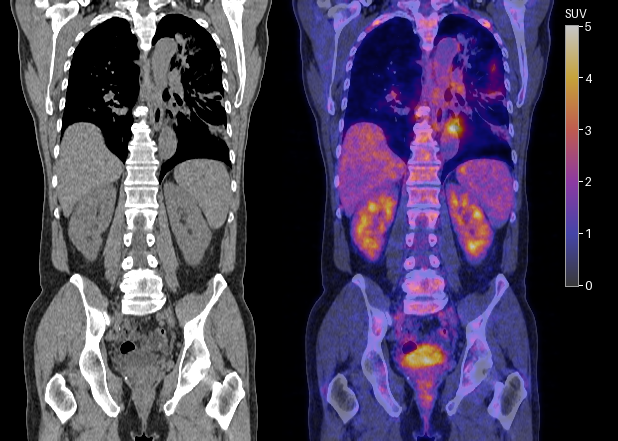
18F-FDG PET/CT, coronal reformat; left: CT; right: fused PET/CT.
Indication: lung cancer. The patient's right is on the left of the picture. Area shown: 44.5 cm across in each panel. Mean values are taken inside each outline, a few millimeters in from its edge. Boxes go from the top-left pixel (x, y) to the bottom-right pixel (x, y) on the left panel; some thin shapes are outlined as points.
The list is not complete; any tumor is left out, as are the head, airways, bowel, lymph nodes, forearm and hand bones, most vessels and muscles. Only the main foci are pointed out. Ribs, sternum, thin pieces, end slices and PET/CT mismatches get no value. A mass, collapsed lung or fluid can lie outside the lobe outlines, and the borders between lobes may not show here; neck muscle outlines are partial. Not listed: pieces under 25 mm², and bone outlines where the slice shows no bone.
The plane lies in the back part of the trunk.
Structures:
Bladder: (125, 351) to (155, 363); peak above the display maximum of SUV 5
Left kidney: (166, 182) to (210, 260); mean SUV 2.8
Right kidney: (68, 184) to (114, 260); mean SUV 2.8
Liver: (57, 122) to (121, 217); mean SUV 2.2
Lower lobe of the left lung: (159, 165) to (163, 181)
Lower lobe of the right lung: (61, 68) to (138, 162); mean SUV 0.9
Upper lobe of the left lung: (152, 15) to (196, 42) and (199, 26) to (213, 44); mean SUV 0.5
Upper lobe of the right lung: (67, 17) to (137, 95); mean SUV 0.6
Spleen: (174, 160) to (229, 228); mean SUV 1.9
Aorta: (152, 39) to (175, 91) and (158, 126) to (176, 159); mean SUV 1.6
Left iliac vein: (164, 310) to (173, 326)
Pulmonary artery: (167, 71) to (176, 80)
Left gluteus medius: (213, 289) to (243, 367); mean SUV 0.6
Right gluteus medius: (38, 281) to (80, 380); mean SUV 0.6
Left gluteus minimus: (203, 319) to (223, 369); mean SUV 0.7
Right gluteus minimus: (66, 349) to (78, 371) and (80, 332) to (83, 344)
Left psoas muscle: (157, 199) to (175, 286); mean SUV 0.7
Left iliopsoas muscle: (178, 283) to (212, 322); mean SUV 0.7
Right psoas muscle: (104, 195) to (123, 279); mean SUV 0.6
Right iliacus muscle: (86, 280) to (103, 307)
Left iliac bone, acetabulum and ischium: outline (215, 274) (220, 274) (226, 284) (210, 306) (202, 325) (202, 339) (208, 351) (209, 365) (200, 370) (200, 374) (202, 374) (198, 382) (189, 391) (180, 396) (171, 414) (167, 416) (164, 412) (164, 402) (173, 397) (178, 384) (178, 368) (185, 348) (185, 334) (183, 333) (185, 323) (195, 317) (208, 303) (213, 294) (213, 278); mean SUV 1.2
Right iliac bone, acetabulum and ischium: outline (72, 274) (80, 276) (89, 305) (102, 313) (104, 326) (98, 342) (98, 348) (102, 358) (106, 389) (112, 401) (118, 405) (116, 416) (106, 414) (101, 405) (95, 401) (90, 385) (80, 369) (79, 360) (82, 349) (86, 344) (87, 315) (79, 289) (70, 280); mean SUV 1.2
Sacrum: (122, 298) to (163, 314); mean SUV 2.1
Left clavicle: (195, 0) to (199, 1)
Right clavicle: (76, 0) to (88, 5)
Left femur: (205, 372) to (243, 429) and (195, 364) to (207, 380); mean SUV 0.6
Right femur: (45, 373) to (75, 423); mean SUV 0.4
Left humerus: (229, 0) to (246, 5)
Right humerus: (35, 0) to (48, 8)
Left scapula: outline (221, 0) (228, 0) (230, 4) (242, 6) (240, 35) (245, 76) (242, 97) (238, 106) (235, 106) (235, 98) (240, 79) (235, 43); mean SUV 1.1
Right scapula: outline (69, 0) (75, 0) (75, 1) (77, 2) (78, 4) (78, 7) (77, 8) (77, 12) (75, 16) (73, 16) (72, 18) (70, 18) (69, 20) (67, 21) (67, 22) (65, 22) (63, 24) (63, 25) (61, 26) (60, 29) (58, 30) (58, 33) (55, 38) (55, 42) (54, 43) (54, 52) (53, 53) (53, 63) (52, 64) (52, 74) (50, 77) (50, 82) (48, 84) (48, 98) (50, 99) (50, 102) (51, 103) (51, 108) (52, 110) (51, 111) (51, 113) (48, 113) (46, 112) (46, 105) (45, 103) (46, 102) (46, 94) (47, 93) (47, 88) (48, 87) (48, 84) (49, 83) (49, 68) (50, 67) (50, 62) (51, 61) (51, 51) (52, 50) (52, 36) (53, 35) (53, 32) (51, 29) (51, 19) (49, 18) (48, 16) (46, 16) (46, 9) (48, 9) (49, 8) (49, 6) (52, 6) (53, 4) (67, 4); mean SUV 1.1
Vertebrae (parts of 14 levels): (148, 0) to (169, 8) and (115, 2) to (136, 10) and (131, 11) to (155, 31) and (137, 32) to (153, 46) and (141, 47) to (149, 50) and (136, 107) to (147, 112) and (134, 113) to (144, 115) and (131, 120) to (147, 127) and (131, 128) to (154, 145) and (126, 146) to (157, 162) and (124, 167) to (157, 183) and (125, 188) to (157, 207) and (125, 208) to (156, 228) and (123, 233) to (130, 245) and (147, 233) to (153, 245) and (147, 255) to (156, 265) and (122, 257) to (132, 267) and (124, 268) to (151, 275) and (119, 274) to (162, 297); mean SUV 2.2
Right ribs: outline (114, 11) (123, 11) (129, 18) (111, 16) (102, 22) (92, 23) (91, 25) (92, 21) (99, 15) (107, 15) and (75, 32) to (83, 40) and (68, 47) to (74, 55) and (64, 62) to (69, 70) and (62, 79) to (67, 89) and (59, 98) to (64, 110) and (57, 120) to (60, 130) and (54, 146) to (57, 157) and (53, 175) to (55, 185) and (54, 208) to (58, 217)
Left ribs: (171, 2) to (175, 5) and (156, 13) to (162, 20) and (197, 19) to (207, 27) and (211, 34) to (219, 44) and (219, 49) to (224, 57) and (221, 62) to (226, 72) and (222, 79) to (226, 89) and (225, 101) to (229, 113) and (227, 124) to (231, 136) and (230, 150) to (233, 162) and (232, 180) to (235, 190) and (227, 212) to (232, 220)
On PET there is increased uptake at (186, 242) to (197, 249) and (192, 210) to (197, 217), in or next to the left kidney (highest among them: peak above the display maximum of SUV 5). On PET there is increased uptake at (76, 225) to (80, 232), (87, 205) to (92, 209) and (104, 205) to (107, 213), in or next to the right kidney (brightest of these: SUV up to 4.5 here).